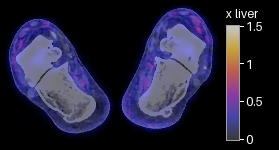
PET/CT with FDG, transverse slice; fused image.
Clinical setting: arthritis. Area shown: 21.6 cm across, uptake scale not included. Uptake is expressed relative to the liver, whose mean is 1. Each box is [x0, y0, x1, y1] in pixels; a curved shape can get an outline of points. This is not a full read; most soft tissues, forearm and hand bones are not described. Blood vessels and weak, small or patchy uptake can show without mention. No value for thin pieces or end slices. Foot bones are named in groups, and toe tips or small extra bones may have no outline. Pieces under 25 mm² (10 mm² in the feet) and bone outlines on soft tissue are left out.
The slice passes through the ankles or feet.
Left tarsal bones, [139, 24, 204, 115], mean uptake 0.1 times the liver's. The right tarsal bones are at [16, 35, 95, 121], mean uptake 0.1 times the liver's.